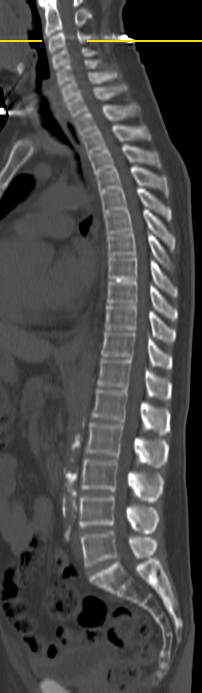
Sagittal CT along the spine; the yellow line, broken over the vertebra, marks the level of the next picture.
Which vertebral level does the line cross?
The line runs through the body of C3.
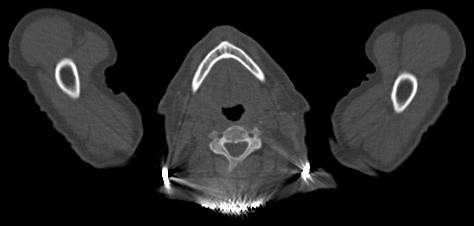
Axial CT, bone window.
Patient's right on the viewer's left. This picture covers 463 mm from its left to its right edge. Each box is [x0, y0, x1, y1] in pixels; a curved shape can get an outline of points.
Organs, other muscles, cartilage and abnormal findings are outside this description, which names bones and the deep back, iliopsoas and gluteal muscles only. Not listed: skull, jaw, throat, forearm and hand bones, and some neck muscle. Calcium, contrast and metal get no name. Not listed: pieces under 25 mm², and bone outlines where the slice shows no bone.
| Structure | Location |
|---|---|
| C3 | [209, 125, 260, 167] |
| left humerus | [391, 70, 417, 112] |
| right humerus | [54, 56, 79, 99] |